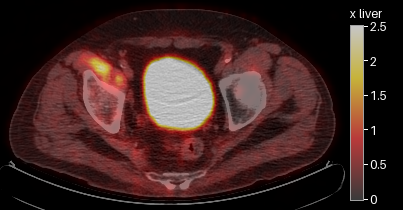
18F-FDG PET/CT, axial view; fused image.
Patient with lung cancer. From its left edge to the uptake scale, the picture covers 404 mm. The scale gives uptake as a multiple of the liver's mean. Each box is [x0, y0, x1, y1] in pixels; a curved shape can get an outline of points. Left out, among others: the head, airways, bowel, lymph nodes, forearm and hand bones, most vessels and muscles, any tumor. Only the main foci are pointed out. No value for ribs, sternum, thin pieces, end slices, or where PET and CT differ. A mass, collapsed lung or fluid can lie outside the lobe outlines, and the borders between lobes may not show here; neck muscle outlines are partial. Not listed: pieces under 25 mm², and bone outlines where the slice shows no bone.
Pelvic level.
| Structure | Location | Uptake |
|---|---|---|
| bladder | [144, 59, 211, 118] | peak above the display maximum of 2.5 x liver |
| left external iliac or femoral artery | [223, 54, 231, 62] | - |
| right external iliac artery | [119, 60, 127, 68] | - |
| left external iliac or femoral vein | [214, 61, 224, 73] | - |
| right external iliac vein | [124, 66, 132, 79] | - |
| left gluteus maximus | outline 306,120 312,122 312,135 309,144 304,148 255,164 228,178 210,178 212,171 245,149 | about 0.4 x liver |
| right gluteus maximus | outline 41,124 77,140 99,155 130,165 144,177 145,182 134,185 88,165 44,151 37,143 | about 0.4 x liver |
| left gluteus medius | [279, 73, 313, 124] | about 0.3 x liver |
| right gluteus medius | [38, 81, 74, 132] | about 0.4 x liver |
| left gluteus minimus | [263, 69, 288, 116] | about 0.3 x liver |
| right gluteus minimus | outline 66,75 72,78 76,96 94,124 82,120 65,102 62,82 | about 0.4 x liver |
| left iliopsoas muscle | [226, 48, 268, 73] | about 0.4 x liver |
| right iliopsoas muscle | [73, 53, 123, 88] | about 1.0 x liver outside the focus |
| left iliac bone and acetabulum | [219, 71, 266, 130] | about 0.1 x liver |
| right iliac bone | [83, 70, 123, 133] | about 0.5 x liver |
| sacrum | [146, 170, 205, 188] | about 0.3 x liver |
A focus of increased uptake lies in the right iliopsoas muscle, at [98, 65, 104, 70]; up to 2.2 x liver.